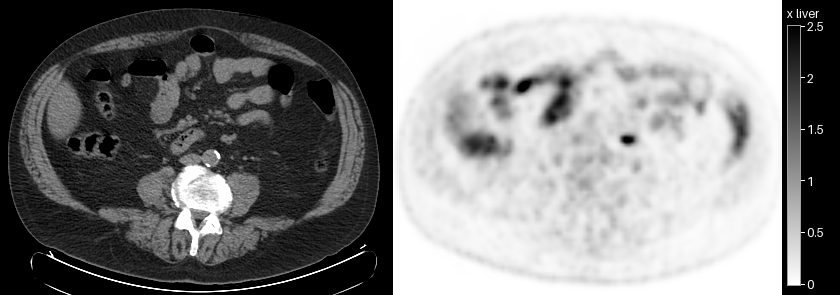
[18F]FDG PET/CT, transverse slice; CT on the left, PET in inverted gray scale on the right.
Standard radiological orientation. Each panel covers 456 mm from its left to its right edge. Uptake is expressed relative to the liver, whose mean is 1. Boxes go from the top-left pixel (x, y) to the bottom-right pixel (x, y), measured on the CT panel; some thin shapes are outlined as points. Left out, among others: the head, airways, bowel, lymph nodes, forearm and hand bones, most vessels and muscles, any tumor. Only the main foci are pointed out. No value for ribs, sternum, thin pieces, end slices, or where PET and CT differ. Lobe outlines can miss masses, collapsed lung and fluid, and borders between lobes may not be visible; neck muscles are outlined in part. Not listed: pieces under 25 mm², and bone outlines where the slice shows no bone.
Abdomen.
Structures:
- Liver: (47, 81) to (80, 138); mean uptake on this slice 0.9 times the whole liver's mean
- Aorta: (202, 149) to (219, 166); mean uptake 0.8 times the liver's
- Inferior vena cava: (180, 154) to (200, 164)
- Left deep back muscles: (201, 228) to (256, 262); mean uptake 0.3 times the liver's
- Right deep back muscles: (128, 223) to (187, 259); mean uptake 0.3 times the liver's
- Left psoas: (228, 174) to (257, 214); mean uptake 0.3 times the liver's
- Right psoas: (140, 169) to (171, 206); mean uptake 0.4 times the liver's
- Vertebrae (parts of two levels): (180, 173) to (227, 233) and (175, 209) to (189, 228) and outline (188, 218) (192, 228) (197, 233) (196, 251) (193, 255) (190, 252) (193, 237) (186, 228) (181, 228) (185, 219) and (200, 222) to (214, 234)
There is also increased uptake at (154, 94) to (172, 121), (124, 79) to (138, 91), (77, 141) to (87, 149), (167, 79) to (176, 88), (230, 136) to (239, 142) and (105, 80) to (112, 87) (brightest of these: peak above 2.5 times the liver's mean, the top of the scale), outside the named organs.